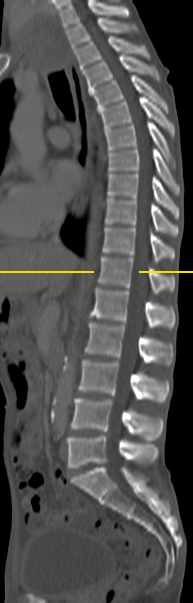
Sagittal CT along the spine; the yellow line, broken over the vertebra, marks the level of the next picture.
The line crosses the T12 vertebral body.
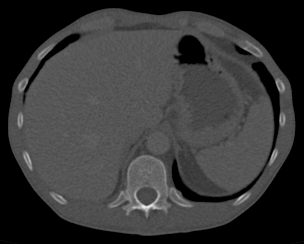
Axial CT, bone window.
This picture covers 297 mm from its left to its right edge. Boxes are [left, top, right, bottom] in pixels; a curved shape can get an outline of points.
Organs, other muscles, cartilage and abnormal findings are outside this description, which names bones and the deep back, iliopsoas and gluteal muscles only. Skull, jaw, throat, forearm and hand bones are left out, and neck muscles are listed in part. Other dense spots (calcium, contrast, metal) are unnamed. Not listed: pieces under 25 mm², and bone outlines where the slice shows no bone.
Structures:
T12 vertebra: [123, 155, 169, 217]
Left 7th rib: [244, 41, 261, 56]
Left 8th rib: [276, 78, 284, 91]
Left 9th rib: [279, 112, 284, 125]
Left 10th rib: [270, 149, 276, 165]
Left 11th rib: [234, 192, 250, 203]
Left 12th rib: [168, 188, 193, 207]
Right 7th rib: [37, 44, 55, 59]
Right 8th rib: [19, 78, 27, 91]
Right 9th rib: [17, 112, 22, 126]
Right 10th rib: [23, 151, 32, 170]
Right 11th rib: [50, 192, 65, 203]
Right 12th rib: [108, 191, 126, 207]
Left deep back muscles: [151, 209, 221, 231]
Right deep back muscles: [90, 209, 142, 230]